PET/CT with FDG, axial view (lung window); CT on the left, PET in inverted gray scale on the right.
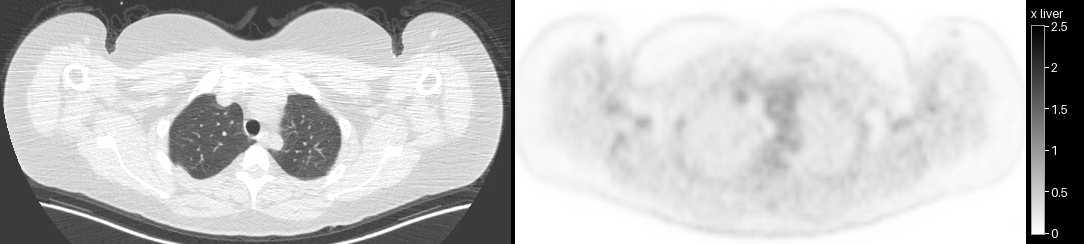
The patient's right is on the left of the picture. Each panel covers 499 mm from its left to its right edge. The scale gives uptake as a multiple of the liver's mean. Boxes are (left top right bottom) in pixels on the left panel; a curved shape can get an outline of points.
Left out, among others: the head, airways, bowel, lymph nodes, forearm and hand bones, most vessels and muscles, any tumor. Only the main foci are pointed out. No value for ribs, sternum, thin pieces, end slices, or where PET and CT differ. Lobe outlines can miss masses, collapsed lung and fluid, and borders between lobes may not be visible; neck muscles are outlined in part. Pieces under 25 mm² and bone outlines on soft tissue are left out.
The slice passes through the chest.
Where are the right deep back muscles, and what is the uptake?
At (215 181 248 204); mean uptake 0.4 times the liver's.
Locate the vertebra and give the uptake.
At (243 145 268 169) and outline 237,173 245,173 252,179 259,179 263,176 273,178 260,185 254,196 254,201 248,185 237,177; mean uptake 0.7 times the liver's.
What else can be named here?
Left ribs: (292 76 319 101) and (340 118 350 135) and (326 165 344 183)
Left deep back muscles: (260 184 290 206); mean uptake 0.4 times the liver's
Right humerus: (64 63 89 90); mean uptake 0.3 times the liver's
Right clavicle: (223 78 236 90)
Sternum: (223 59 282 84)
Left upper lobe: (270 96 340 178); mean uptake 0.3 times the liver's
Right scapula: outline 107,135 113,138 125,167 147,184 165,192 167,194 165,197 161,197 156,191 130,175 121,165 113,149 98,145 98,137
Left scapula: outline 391,145 401,148 399,154 387,158 372,179 356,189 340,193 332,199 329,198 328,194 353,188 367,180 376,171 385,149
Right upper lobe: (170 96 255 178); mean uptake 0.2 times the liver's
Left clavicle: (269 78 284 88)
Left humerus: (416 68 441 95); mean uptake 0.2 times the liver's
Right ribs: (189 73 214 100) and (157 121 168 135) and (158 153 170 170)